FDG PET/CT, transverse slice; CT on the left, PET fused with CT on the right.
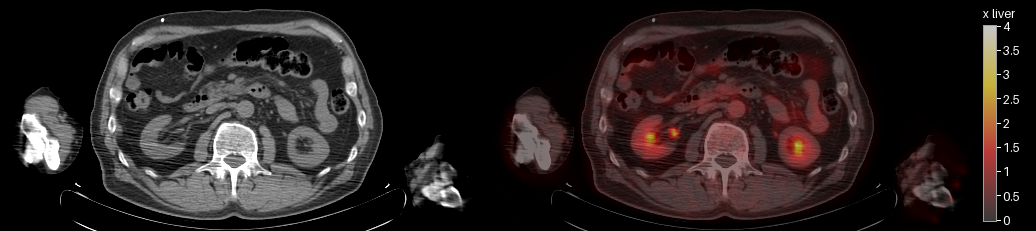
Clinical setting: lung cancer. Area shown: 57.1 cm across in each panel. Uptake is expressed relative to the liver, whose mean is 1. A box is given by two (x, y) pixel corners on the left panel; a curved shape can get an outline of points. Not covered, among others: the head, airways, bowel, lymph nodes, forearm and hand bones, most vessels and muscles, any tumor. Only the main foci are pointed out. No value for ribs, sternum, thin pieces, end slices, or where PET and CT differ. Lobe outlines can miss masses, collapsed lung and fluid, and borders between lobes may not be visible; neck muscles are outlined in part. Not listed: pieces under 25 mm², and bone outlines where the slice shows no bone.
Abdomen.
| Structure | Location | Uptake |
|---|---|---|
| left kidney | (287, 127)-(328, 166) | about 1.0 x liver |
| right kidney | (140, 115)-(184, 158) | about 1.1 x liver |
| pancreas | (208, 84)-(223, 95) | - |
| aorta | (236, 100)-(253, 117) | about 0.8 x liver |
| IVC | (207, 102)-(222, 113) | - |
| left paraspinal muscles | (239, 173)-(307, 209) | about 0.3 x liver |
| right paraspinal muscles | (161, 174)-(229, 209) | about 0.3 x liver |
| left psoas muscle | (261, 128)-(273, 162) | - |
| right psoas muscle | (195, 132)-(208, 159) | - |
| left humerus | (423, 182)-(442, 198) | - |
| right humerus | (21, 114)-(58, 168) | about 0.1 x liver |
| vertebra | outline (223, 124) (239, 124) (252, 131) (256, 141) (257, 163) (269, 172) (247, 174) (240, 169) (235, 176) (234, 195) (228, 169) (224, 168) (218, 176) (206, 169) (196, 170) (212, 160) (213, 143) | about 0.5 x liver |
| right ribs | (109, 91)-(119, 100) and (108, 116)-(115, 131) and (119, 152)-(126, 165) and (146, 170)-(155, 176) | - |
| left ribs | (348, 86)-(356, 94) and (358, 111)-(365, 125) and (348, 147)-(356, 161) and (320, 168)-(329, 174) | - |
Increased uptake in or close to the left kidney lies at (303, 140)-(311, 154); up to 3.1 x liver. Increased uptake in or close to the right kidney lies at (155, 133)-(163, 143) and (181, 130)-(185, 135); brightest of these: up to 3.3 x liver.